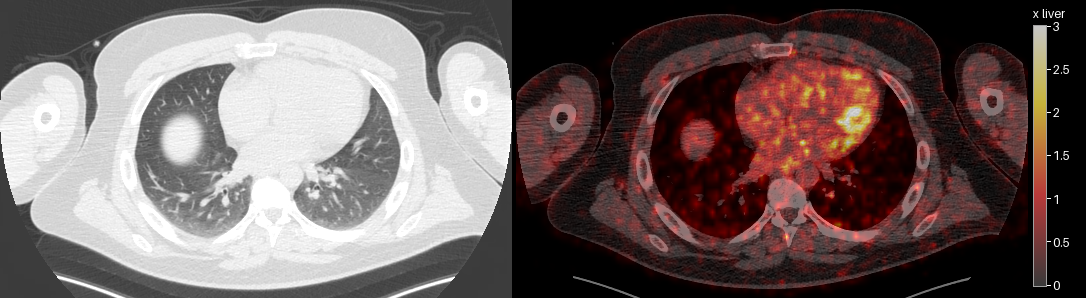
PET/CT with FDG, transverse slice (lung window); CT on the left, PET fused with CT on the right.
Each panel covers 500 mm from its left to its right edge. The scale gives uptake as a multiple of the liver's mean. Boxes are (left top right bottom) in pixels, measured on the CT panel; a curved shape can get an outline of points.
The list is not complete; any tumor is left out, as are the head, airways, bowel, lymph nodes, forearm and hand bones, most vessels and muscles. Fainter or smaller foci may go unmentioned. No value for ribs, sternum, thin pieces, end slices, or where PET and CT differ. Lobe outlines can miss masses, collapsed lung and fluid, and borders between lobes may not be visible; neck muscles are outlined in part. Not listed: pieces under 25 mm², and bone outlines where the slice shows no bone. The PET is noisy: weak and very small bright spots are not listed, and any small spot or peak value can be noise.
Thoracic level.
Left lower lobe (293 159 390 230): mean uptake 0.4 times the liver's. Right lower lobe (136 145 252 236): mean uptake 0.4 times the liver's. The right middle lobe is at (135 64 235 162), mean uptake 0.2 times the liver's. The left upper lobe is at (328 87 400 187), mean uptake 0.3 times the liver's. The myocardium is at outline 335,69 350,72 356,78 362,89 362,108 356,128 344,142 318,151 314,146 333,137 351,114 352,94 348,83 332,77 321,82 305,102 283,108 281,104 315,75, mean uptake 1.4 times the liver's. Left atrium, (243 126 313 167), mean uptake 0.9 times the liver's. The right atrium is at (220 84 268 139), mean uptake 0.9 times the liver's. Left ventricle, (278 78 351 145), mean uptake 1.3 times the liver's. The right ventricle is at (249 60 327 108), mean uptake 1.0 times the liver's. Aorta (279 165 303 187): mean uptake 0.7 times the liver's. Left deep back muscles, (278 229 317 253), mean uptake 0.4 times the liver's. Right deep back muscles (231 229 268 256): mean uptake 0.3 times the liver's. Left humerus (464 88 487 115): mean uptake 0.3 times the liver's. Right humerus (33 103 59 131): mean uptake 0.3 times the liver's. Left scapula at (397 214 419 235). Right scapula at (134 235 151 250). The sternum is at (243 43 276 57). Vertebrae (parts of two levels): (252 178 290 208) and (277 209 290 222) and (257 214 270 227) and (266 226 280 244). Right ribs: outline 158,78 160,78 159,83 146,103 139,120 132,123 132,114 141,94 and (121 154 136 190) and outline 141,205 156,212 167,225 170,225 177,239 183,244 155,230 144,217 and outline 251,205 255,208 256,215 241,235 215,243 216,239 235,227 245,217. The left ribs are at outline 363,72 368,72 384,84 393,97 397,114 389,110 385,100 and (401 141 413 170) and (385 183 405 217) and outline 291,203 304,217 322,228 357,234 347,240 308,234 290,214.